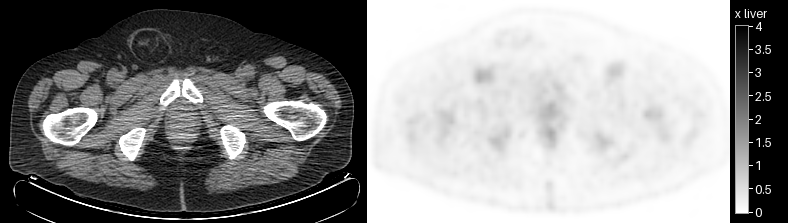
PET/CT with FDG, axial view; CT on the left, PET in inverted gray scale on the right.
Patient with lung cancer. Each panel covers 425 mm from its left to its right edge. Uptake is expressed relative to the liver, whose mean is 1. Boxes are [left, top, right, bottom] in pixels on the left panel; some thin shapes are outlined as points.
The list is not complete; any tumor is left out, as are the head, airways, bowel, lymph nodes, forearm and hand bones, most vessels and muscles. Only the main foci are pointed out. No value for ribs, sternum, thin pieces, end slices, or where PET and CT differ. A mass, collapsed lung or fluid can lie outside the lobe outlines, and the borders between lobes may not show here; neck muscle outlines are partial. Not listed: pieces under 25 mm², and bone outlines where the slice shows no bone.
Pelvic level.
The left femoral artery is at [247, 66, 252, 72]. Left gluteus maximus [208, 146, 306, 193]: mean uptake 0.2 times the liver's. Right gluteus maximus [48, 149, 153, 188]: mean uptake 0.3 times the liver's. The left iliopsoas is at [261, 74, 284, 96], mean uptake 0.3 times the liver's. Right iliopsoas [81, 84, 101, 105]: mean uptake 0.4 times the liver's. The left ischium is at [221, 125, 245, 158], mean uptake 0.7 times the liver's. Left pubic bone, [182, 79, 202, 105], mean uptake 0.7 times the liver's. Right ischium, [119, 128, 145, 160], mean uptake 0.8 times the liver's. Right pubic bone, [160, 80, 179, 108], mean uptake 0.6 times the liver's. The left femur is at [264, 101, 325, 139], mean uptake 0.4 times the liver's. Right femur [43, 107, 97, 145]: mean uptake 0.5 times the liver's.